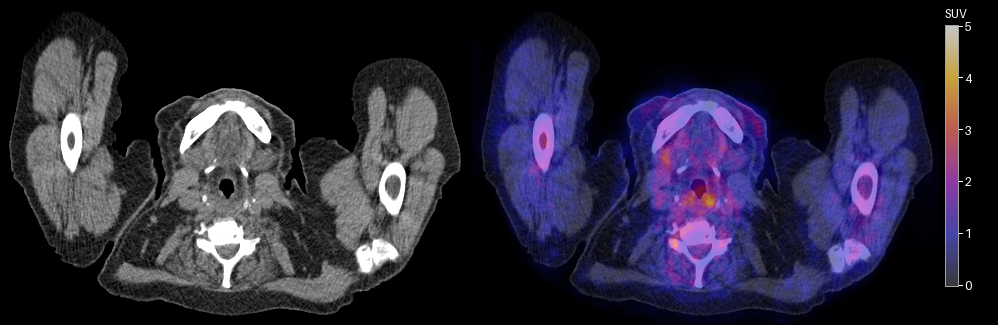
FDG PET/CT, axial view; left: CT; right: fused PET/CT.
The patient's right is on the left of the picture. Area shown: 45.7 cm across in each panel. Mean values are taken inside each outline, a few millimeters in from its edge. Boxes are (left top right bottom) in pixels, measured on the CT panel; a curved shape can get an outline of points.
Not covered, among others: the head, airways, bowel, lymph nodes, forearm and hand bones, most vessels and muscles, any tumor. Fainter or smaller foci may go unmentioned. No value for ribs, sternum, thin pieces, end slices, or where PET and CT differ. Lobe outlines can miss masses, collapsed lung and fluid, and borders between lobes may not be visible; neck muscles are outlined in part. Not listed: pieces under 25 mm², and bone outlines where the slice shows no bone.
Level of the middle cervical spine.
The left deep back muscles (part) are at (236 256 266 285), SUVmean 1.0. Right deep back muscles (part) (185 258 214 280): SUVmean 1.4. Left clavicle (355 246 372 271): SUVmean 0.9. The left humerus is at (379 162 404 215), SUVmean 1.7. Right humerus (61 114 81 171): SUVmean 1.9. The left scapula is at (371 240 397 264), SUVmean 1.6. Cervical vertebrae (parts of two levels), (212 221 238 240) and (195 224 206 232) and outline 241,227 244,241 255,238 258,241 249,254 242,255 232,265 229,286 224,286 224,265 211,251 199,248 196,239 209,242 218,257 228,261 238,254 241,242 213,243 209,230 218,242 232,241, SUVmean 2.0.
A focus of increased uptake lies at the level of the middle of the neck, left of the midline, in front of the spine, at (232 195 241 205); peak SUV 3.9 in this picture.